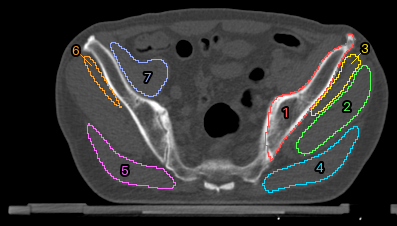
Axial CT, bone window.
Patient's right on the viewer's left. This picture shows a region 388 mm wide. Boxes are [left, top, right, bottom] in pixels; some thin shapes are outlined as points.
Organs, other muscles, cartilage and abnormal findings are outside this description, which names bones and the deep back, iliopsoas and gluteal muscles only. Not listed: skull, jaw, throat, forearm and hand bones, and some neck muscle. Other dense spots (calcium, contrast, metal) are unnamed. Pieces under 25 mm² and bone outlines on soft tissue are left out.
Pelvis.
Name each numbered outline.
1: left ilium
2: left gluteus medius
3: left gluteus minimus
4: left gluteus maximus
5: right gluteus maximus
6: right gluteus minimus
7: right iliopsoas
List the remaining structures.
Right ilium: outline 90,36 112,52 127,81 137,92 155,100 163,108 160,119 167,137 167,155 163,162 154,155 130,112 117,98 93,54 84,50
Sacrum: outline 268,108 264,145 269,162 255,184 234,175 233,187 229,190 221,188 217,192 205,187 203,176 184,181 167,167 168,137 162,125 162,112 169,117 178,158 187,168 195,168 208,160 227,160 236,166 252,162 259,153
Right gluteus medius: outline 74,63 86,69 101,95 140,136 140,147 136,150 120,148 77,104 68,84 68,68
Left iliopsoas: [270, 39, 337, 91]